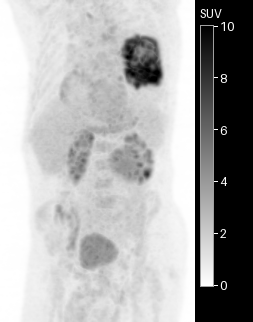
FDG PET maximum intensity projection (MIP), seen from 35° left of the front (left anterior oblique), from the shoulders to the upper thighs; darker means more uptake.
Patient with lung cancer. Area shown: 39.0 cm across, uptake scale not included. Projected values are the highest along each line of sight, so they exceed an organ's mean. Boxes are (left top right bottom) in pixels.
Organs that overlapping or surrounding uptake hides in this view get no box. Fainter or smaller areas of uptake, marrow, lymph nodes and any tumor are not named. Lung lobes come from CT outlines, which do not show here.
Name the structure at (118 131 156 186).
Left kidney, peak SUV 8.1 in this picture.
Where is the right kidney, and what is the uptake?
At (63 130 97 193); peak SUV 6.1 in this picture.
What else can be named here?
Urinary bladder: (77 234 119 276); peak SUV 5.0 in this picture
Spleen: (116 98 165 160); projected value about SUV 2.0
Heart: (57 63 133 130); peak SUV 3.6 in this picture
Increased uptake in the chest, left of the midline covers (112 32 165 91) (peak above SUV 10, the top of the scale). Focal uptake in the right lung field, in or next to the right upper lobe, at (86 11 93 19): peak SUV 3.5 in this picture. There is a focus of increased uptake in the chest, left of the midline (peak SUV 3.4 in this picture), at (99 32 115 42).